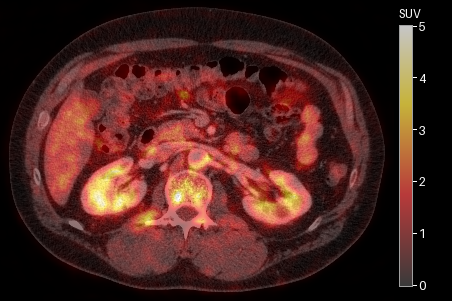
PET/CT with FDG, transverse slice; PET fused with CT.
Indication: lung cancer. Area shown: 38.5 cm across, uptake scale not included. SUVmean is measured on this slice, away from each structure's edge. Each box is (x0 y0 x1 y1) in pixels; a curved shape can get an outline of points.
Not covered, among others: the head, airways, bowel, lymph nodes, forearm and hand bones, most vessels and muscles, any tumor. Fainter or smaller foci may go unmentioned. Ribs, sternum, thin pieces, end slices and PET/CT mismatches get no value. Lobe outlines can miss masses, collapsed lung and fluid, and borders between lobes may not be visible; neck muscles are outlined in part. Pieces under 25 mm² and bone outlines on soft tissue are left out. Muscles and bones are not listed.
The slice passes through the abdomen.
Outlined structures:
Gallbladder: (80 89 103 119); SUVmean 1.6, below the liver
Left kidney: (243 171 311 223); SUVmean 2.3, above the liver
Right kidney: (81 157 146 214); SUVmean 3.1, above the liver
Liver: (44 83 94 205); SUVmean 1.9
Pancreas: (158 118 197 139); SUVmean 1.9, similar to the liver
Aorta: (187 148 208 168); SUVmean 1.7, similar to the liver
Inferior vena cava: (147 143 173 162); SUVmean 1.7, similar to the liver
Increased uptake in or close to the right kidney lies at (94 191 104 206) and (116 198 122 205); brightest of these: peak SUV 4.8 in this picture.